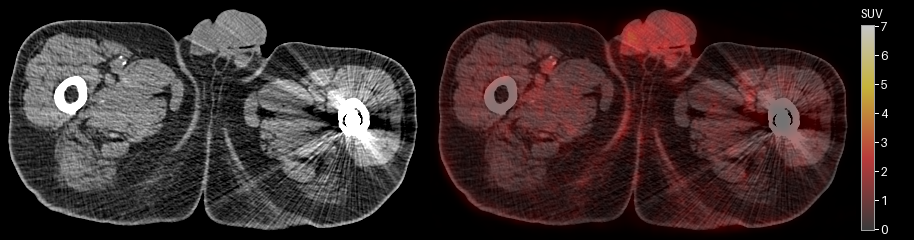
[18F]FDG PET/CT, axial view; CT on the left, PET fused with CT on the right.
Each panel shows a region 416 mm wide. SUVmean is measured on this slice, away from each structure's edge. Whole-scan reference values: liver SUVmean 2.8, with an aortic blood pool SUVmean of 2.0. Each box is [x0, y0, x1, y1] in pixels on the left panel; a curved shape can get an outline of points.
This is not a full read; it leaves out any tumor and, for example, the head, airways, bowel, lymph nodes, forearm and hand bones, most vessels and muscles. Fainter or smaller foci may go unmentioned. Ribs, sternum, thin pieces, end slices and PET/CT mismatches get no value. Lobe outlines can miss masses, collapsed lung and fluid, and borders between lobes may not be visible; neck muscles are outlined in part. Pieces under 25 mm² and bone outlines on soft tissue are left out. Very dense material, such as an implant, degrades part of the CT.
Level of the upper thighs, below the pelvic bones.
Outlined structures:
- Right gluteus maximus: [59, 138, 110, 187]; SUVmean 0.6
- Left femur: [338, 97, 369, 137]; SUVmean 0.3
- Right femur: [54, 76, 86, 114]; SUVmean 0.5